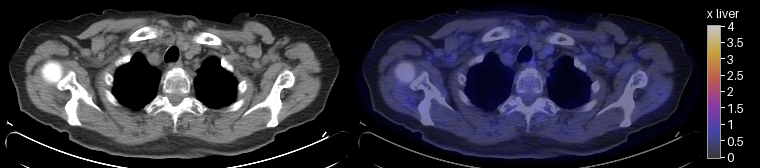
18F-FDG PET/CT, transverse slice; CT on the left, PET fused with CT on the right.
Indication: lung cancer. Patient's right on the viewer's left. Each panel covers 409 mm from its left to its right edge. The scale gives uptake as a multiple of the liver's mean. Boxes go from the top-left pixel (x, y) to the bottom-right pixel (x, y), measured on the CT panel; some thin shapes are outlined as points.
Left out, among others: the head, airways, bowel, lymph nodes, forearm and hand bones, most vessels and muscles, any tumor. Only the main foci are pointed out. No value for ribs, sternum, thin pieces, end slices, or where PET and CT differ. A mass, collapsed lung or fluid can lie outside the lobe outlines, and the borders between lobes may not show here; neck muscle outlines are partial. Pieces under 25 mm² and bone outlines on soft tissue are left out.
The slice passes through the thoracic inlet.
Left upper lobe, (195, 57) to (236, 107), mean uptake 0.2 times the liver's. Left thyroid lobe: (174, 36) to (188, 50). Right thyroid lobe at (164, 37) to (173, 43). The left deep back muscles are at (178, 112) to (202, 130), mean uptake 0.5 times the liver's. The right deep back muscles are at (146, 112) to (171, 131), mean uptake 0.4 times the liver's. The left clavicle is at (196, 34) to (220, 45). Right clavicle at (129, 28) to (157, 42). Right humerus: (41, 62) to (67, 85). The left scapula is at outline (282, 71) (291, 72) (294, 82) (292, 86) (280, 91) (281, 109) (278, 122) (268, 125) (272, 117) (268, 107) (260, 106) (249, 111) (267, 96), mean uptake 0.4 times the liver's. Right scapula outline (68, 71) (87, 90) (94, 105) (82, 99) (78, 101) (75, 109) (78, 124) (70, 123) (65, 111) (72, 97) (71, 92) (57, 86): mean uptake 0.4 times the liver's. The vertebrae (parts of three levels) are at (168, 68) to (184, 75) and (163, 75) to (189, 92) and outline (163, 98) (167, 99) (172, 108) (178, 107) (186, 98) (198, 108) (200, 113) (182, 111) (175, 123) (168, 111) (160, 110) (151, 114) (150, 110) (159, 105), mean uptake 0.6 times the liver's. Right ribs: (116, 56) to (129, 65) and (106, 75) to (113, 85) and (106, 92) to (117, 104). Left ribs: (221, 59) to (232, 71) and (238, 82) to (245, 92) and outline (192, 97) (205, 107) (214, 109) (221, 109) (240, 101) (241, 103) (237, 108) (229, 112) (213, 110) (200, 112) (199, 106) (193, 103).